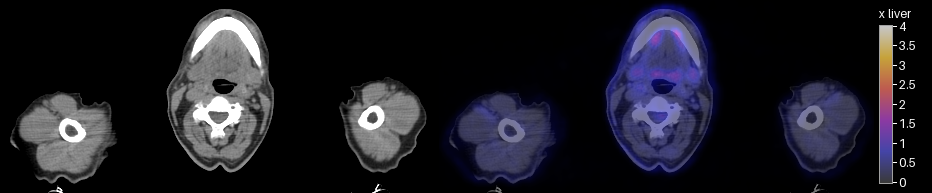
PET/CT with FDG, transverse slice; left: CT; right: fused PET/CT.
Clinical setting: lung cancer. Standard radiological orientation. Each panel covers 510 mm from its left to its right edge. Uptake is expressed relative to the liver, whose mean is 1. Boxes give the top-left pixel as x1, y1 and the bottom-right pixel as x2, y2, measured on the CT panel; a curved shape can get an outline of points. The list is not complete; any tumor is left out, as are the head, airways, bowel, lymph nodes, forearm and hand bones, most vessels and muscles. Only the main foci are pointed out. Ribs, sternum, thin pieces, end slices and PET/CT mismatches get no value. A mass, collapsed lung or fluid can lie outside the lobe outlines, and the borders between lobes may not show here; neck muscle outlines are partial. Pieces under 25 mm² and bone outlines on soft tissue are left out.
Level of the middle cervical spine.
Left humerus, x1=359 y1=105 x2=384 y2=128, mean uptake 0.2 times the liver's. Right humerus x1=59 y1=118 x2=84 y2=141: mean uptake 0.3 times the liver's. Cervical vertebra x1=193 y1=97 x2=242 y2=137: mean uptake 0.5 times the liver's.
A focus of increased uptake lies at the level of the middle of the neck, over 4 cm in front of the spine, near the midline, at x1=215 y1=36 x2=218 y2=41; peak uptake 1.5 times the liver's mean.